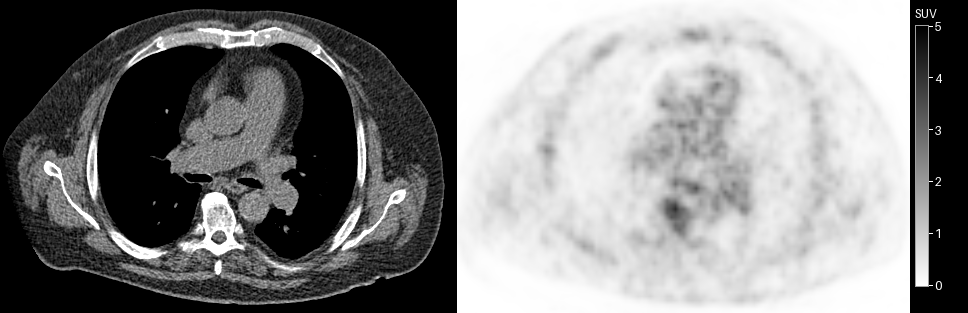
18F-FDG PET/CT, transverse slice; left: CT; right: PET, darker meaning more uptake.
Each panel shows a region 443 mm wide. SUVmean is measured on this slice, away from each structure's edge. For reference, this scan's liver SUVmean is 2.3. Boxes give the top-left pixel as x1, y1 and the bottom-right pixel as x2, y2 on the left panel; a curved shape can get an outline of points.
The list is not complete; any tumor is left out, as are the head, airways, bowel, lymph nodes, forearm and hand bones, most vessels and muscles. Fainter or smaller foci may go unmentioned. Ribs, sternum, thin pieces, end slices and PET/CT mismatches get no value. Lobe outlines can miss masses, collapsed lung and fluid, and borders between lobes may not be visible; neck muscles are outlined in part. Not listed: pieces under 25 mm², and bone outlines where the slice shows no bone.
Thoracic level.
[{"structure": "left lower lobe", "location": "x1=255 y1=205 x2=340 y2=258", "uptake": "SUVmean 0.6, well below the liver"}, {"structure": "right lower lobe", "location": "x1=103 y1=179 x2=199 y2=246", "uptake": "SUVmean 0.5, well below the liver"}, {"structure": "left upper lobe", "location": "x1=272 y1=44 x2=356 y2=212", "uptake": "SUVmean 0.5, well below the liver"}, {"structure": "right upper lobe", "location": "x1=98 y1=47 x2=222 y2=186", "uptake": "SUVmean 0.4, well below the liver"}, {"structure": "aorta", "location": "x1=206 y1=96 x2=243 y2=134 and x1=238 y1=191 x2=270 y2=221", "uptake": "SUVmean 1.7, below the liver"}, {"structure": "pulmonary artery", "location": "outline 251,68 271,68 283,82 282,112 262,154 280,180 293,190 293,200 285,206 266,194 253,158 222,169 208,170 192,167 186,161 186,151 191,148 217,139 233,138 244,129 249,108 240,76", "uptake": "SUVmean 1.7, below the liver"}, {"structure": "left deep back muscles", "location": "x1=224 y1=252 x2=263 y2=275", "uptake": "SUVmean 0.8"}, {"structure": "right deep back muscles", "location": "x1=171 y1=250 x2=213 y2=272", "uptake": "SUVmean 0.8"}, {"structure": "left scapula", "location": "outline 402,189 405,191 402,200 391,204 371,231 353,245 343,248 346,242 373,226 381,217 390,196"}, {"structure": "right scapula", "location": "outline 47,161 59,168 66,193 82,211 94,219 97,226 70,203 60,180 45,171 44,164"}, {"structure": "sternum", "location": "x1=221 y1=29 x2=255 y2=47"}, {"structure": "vertebrae (parts of two levels)", "location": "x1=183 y1=197 x2=245 y2=254 and x1=215 y1=261 x2=220 y2=274", "uptake": "SUVmean 2.7"}, {"structure": "right ribs", "location": "x1=127 y1=40 x2=162 y2=67 and x1=87 y1=136 x2=96 y2=200 and x1=197 y1=226 x2=200 y2=233 and outline 111,232 117,233 138,247 165,252 156,257 137,257 121,247 112,237"}, {"structure": "left ribs", "location": "x1=318 y1=48 x2=342 y2=77 and x1=357 y1=124 x2=365 y2=186 and outline 357,208 359,208 359,212 350,232 344,240 329,251 334,243 335,236 352,213 357,211 and x1=258 y1=252 x2=277 y2=267"}]